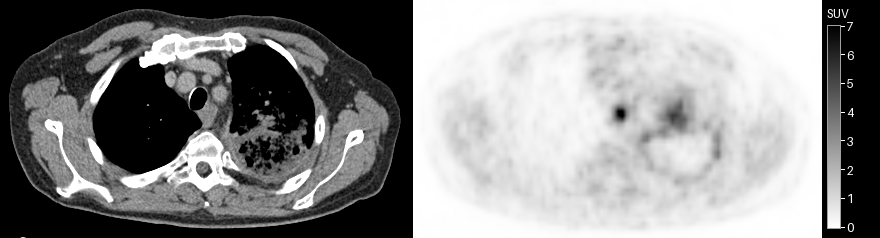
18F-FDG PET/CT, axial slice; left: CT; right: PET, darker meaning more uptake.
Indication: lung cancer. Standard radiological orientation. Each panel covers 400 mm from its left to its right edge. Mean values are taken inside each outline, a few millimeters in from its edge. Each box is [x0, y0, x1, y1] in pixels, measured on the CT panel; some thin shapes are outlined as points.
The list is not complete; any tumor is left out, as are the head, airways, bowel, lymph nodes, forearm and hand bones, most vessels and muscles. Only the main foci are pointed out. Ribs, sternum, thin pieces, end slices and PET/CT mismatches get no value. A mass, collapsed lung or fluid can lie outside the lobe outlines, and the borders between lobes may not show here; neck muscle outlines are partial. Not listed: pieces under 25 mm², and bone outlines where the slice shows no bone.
The slice passes through the chest.
Upper lobe of the left lung, [229, 46, 314, 138] and [237, 147, 260, 152] and [280, 147, 298, 153] and [246, 157, 252, 165], mean SUV 0.9. The upper lobe of the right lung is at [93, 62, 200, 171], mean SUV 0.3. Left paraspinal muscles, [209, 186, 243, 208], mean SUV 1.3. The right paraspinal muscles are at [160, 183, 200, 207], mean SUV 1.3. The left scapula is at outline 355,130 362,132 362,140 347,149 340,167 315,190 312,203 295,207 299,199 337,168 343,156 346,139 349,133, mean SUV 1.1. The right scapula is at outline 48,119 62,125 62,147 77,173 106,188 109,200 94,188 82,188 67,196 58,192 58,188 71,182 73,175 57,135 45,126, mean SUV 1.1. The sternum is at [173, 33, 230, 58]. Vertebrae (parts of two levels), [186, 132, 222, 155] and [167, 154, 237, 190], mean SUV 1.3. The right ribs are at [140, 40, 163, 67] and outline 115,65 116,67 108,84 100,94 99,99 93,104 90,101 93,89 106,75 107,71 and [89, 139, 102, 164] and outline 182,151 186,156 185,161 167,176 160,174 143,185 129,185 123,181 167,165. Left ribs: [241, 39, 245, 50] and [266, 40, 296, 68] and [315, 117, 323, 142] and [223, 153, 236, 168] and [277, 171, 308, 193].
A focus of increased uptake lies in the chest, near the midline, next to the upper lobe of the right lung, at [200, 104, 215, 122]; peak above the display maximum of SUV 7. There is a focus of increased uptake in the chest, left of the midline, next to the upper lobe of the left lung (SUV up to 5.5 here), at [244, 98, 277, 135]. A focus of increased uptake lies in the chest, left of the midline, next to the upper lobe of the left lung, at [228, 132, 238, 142]; SUV up to 3.7 here. There is a focus of increased uptake in the chest, left of the midline, next to the upper lobe of the left lung (SUV up to 3.7 here), at [301, 135, 306, 158].